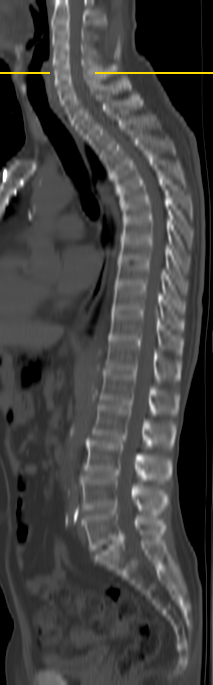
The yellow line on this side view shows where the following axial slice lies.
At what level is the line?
The slice is at C5.
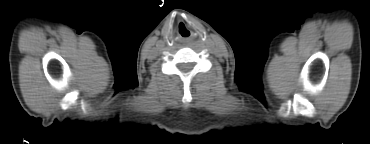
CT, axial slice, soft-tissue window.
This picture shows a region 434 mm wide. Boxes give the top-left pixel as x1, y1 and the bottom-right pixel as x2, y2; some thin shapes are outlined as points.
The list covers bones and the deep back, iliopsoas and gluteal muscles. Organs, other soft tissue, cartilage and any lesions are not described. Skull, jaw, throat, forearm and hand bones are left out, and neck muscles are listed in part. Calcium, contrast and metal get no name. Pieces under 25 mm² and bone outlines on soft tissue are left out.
The C5 vertebra is at x1=162 y1=48 x2=210 y2=85. Part of C6 at x1=182 y1=84 x2=191 y2=101. Left humerus: x1=301 y1=51 x2=328 y2=92. Right humerus: x1=43 y1=51 x2=70 y2=89. Left scapula at x1=292 y1=94 x2=312 y2=114. Right scapula: x1=63 y1=93 x2=76 y2=106. The left deep back muscles (part) are at x1=196 y1=89 x2=202 y2=98. Right deep back muscles (part): x1=167 y1=92 x2=173 y2=98.